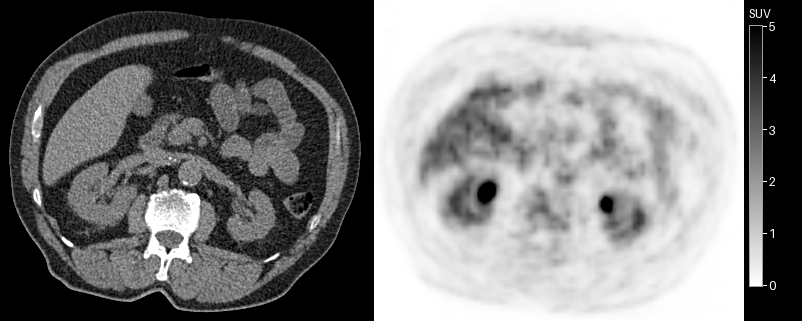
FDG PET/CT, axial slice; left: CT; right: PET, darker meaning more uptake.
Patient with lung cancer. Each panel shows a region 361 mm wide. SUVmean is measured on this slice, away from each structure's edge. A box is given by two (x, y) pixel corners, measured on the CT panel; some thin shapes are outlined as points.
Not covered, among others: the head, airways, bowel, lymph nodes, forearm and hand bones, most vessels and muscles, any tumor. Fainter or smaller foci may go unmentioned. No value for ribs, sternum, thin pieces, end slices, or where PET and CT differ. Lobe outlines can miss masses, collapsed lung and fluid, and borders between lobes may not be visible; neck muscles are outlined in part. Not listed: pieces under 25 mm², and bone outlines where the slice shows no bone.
The slice passes through the abdomen.
Structures:
Gallbladder: (133, 94)-(152, 115); SUVmean 1.0
Left kidney: (227, 190)-(275, 241); SUVmean 2.7
Right kidney: (67, 162)-(135, 224); SUVmean 2.6
Liver: (42, 65)-(151, 184); SUVmean 2.5
Pancreas: (167, 117)-(197, 145); SUVmean 1.7
Aorta: (178, 160)-(201, 185); SUVmean 2.1
Inferior vena cava: (144, 148)-(166, 164); SUVmean 2.1
Left deep back muscles: (172, 254)-(252, 298); SUVmean 0.6
Right deep back muscles: (76, 250)-(155, 286); SUVmean 0.6
Left psoas: (199, 202)-(214, 239); SUVmean 1.0
Right psoas: (127, 197)-(143, 233); SUVmean 0.6
Vertebrae (parts of two levels): (144, 190)-(198, 261) and outline (158, 245) (163, 247) (166, 254) (169, 254) (173, 248) (178, 248) (183, 256) (183, 258) (173, 256) (169, 260) (165, 279) (156, 278) (161, 267) (161, 257) (153, 253) (153, 250); SUVmean 1.9
Right ribs: (33, 106)-(41, 134) and (34, 188)-(40, 203) and (62, 237)-(72, 245)
Left rib: (311, 215)-(318, 227)
On PET there is increased uptake at (226, 196)-(238, 213), in or next to the left kidney (peak above SUV 5, the top of the scale). Increased uptake in or close to the right kidney lies at (103, 181)-(121, 204); peak above SUV 5, the top of the scale.